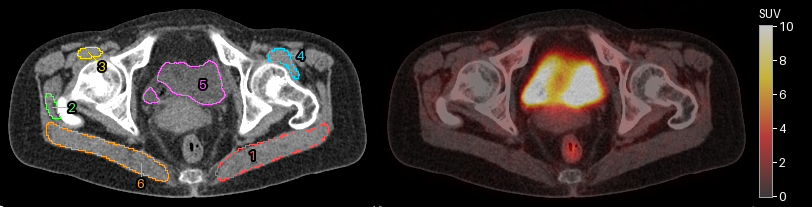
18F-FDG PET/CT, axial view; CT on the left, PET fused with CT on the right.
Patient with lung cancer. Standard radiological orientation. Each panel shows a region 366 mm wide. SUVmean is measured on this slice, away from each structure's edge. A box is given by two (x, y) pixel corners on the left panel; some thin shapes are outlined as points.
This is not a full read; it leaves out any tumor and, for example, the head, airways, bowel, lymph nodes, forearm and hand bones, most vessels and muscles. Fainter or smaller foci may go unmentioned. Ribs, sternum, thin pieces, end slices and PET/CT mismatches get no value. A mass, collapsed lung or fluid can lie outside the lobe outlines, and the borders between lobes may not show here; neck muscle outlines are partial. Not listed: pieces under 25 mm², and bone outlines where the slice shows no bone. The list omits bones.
The slice passes through the pelvis.
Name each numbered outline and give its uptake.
1: left gluteus maximus, SUVmean 0.5
2: right gluteus medius
3: right iliopsoas
4: left iliopsoas, SUVmean 0.7
5: urinary bladder, peak above SUV 10, the top of the scale
6: right gluteus maximus, SUVmean 0.5
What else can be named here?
Left femoral artery: (262, 45)-(267, 50)
Right femoral artery: (101, 42)-(110, 49)
Left femoral vein: (251, 42)-(259, 50)
Right femoral vein: (111, 42)-(117, 47)
On PET there is increased uptake at (142, 53)-(225, 109), in or next to the urinary bladder (peak above SUV 10, the top of the scale).